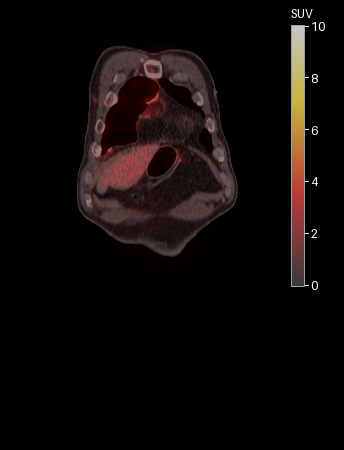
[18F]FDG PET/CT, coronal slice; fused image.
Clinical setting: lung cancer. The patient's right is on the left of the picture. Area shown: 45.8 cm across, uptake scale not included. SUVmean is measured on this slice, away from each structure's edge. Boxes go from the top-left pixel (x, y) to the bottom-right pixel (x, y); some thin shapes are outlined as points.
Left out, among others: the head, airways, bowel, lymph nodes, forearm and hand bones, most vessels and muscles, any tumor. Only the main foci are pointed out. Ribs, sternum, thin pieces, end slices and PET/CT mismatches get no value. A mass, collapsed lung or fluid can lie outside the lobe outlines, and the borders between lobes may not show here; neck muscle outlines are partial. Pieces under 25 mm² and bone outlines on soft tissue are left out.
The plane lies in the front part of the trunk.
[{"structure": "liver", "location": "(97, 144) to (158, 192)", "uptake": "SUVmean about 1.9"}, {"structure": "right middle lobe", "location": "(101, 94) to (153, 151)", "uptake": "SUVmean about 0.5"}, {"structure": "left upper lobe", "location": "outline (159, 81) (166, 81) (174, 88) (185, 90) (191, 102) (199, 110) (194, 110) (178, 102) (176, 98) (167, 93) and (199, 129) to (210, 151)"}, {"structure": "right upper lobe", "location": "(119, 79) to (156, 104)", "uptake": "SUVmean about 0.7"}, {"structure": "stomach", "location": "(145, 146) to (177, 177)", "uptake": "SUVmean about 0.5"}, {"structure": "right ventricle", "location": "(175, 120) to (179, 123)"}, {"structure": "sternum", "location": "(144, 60) to (160, 78)"}, {"structure": "right ribs", "location": "(105, 94) to (114, 104) and (96, 120) to (104, 130) and (92, 144) to (97, 156)"}, {"structure": "left ribs", "location": "(199, 96) to (201, 104) and (207, 118) to (212, 132)"}]